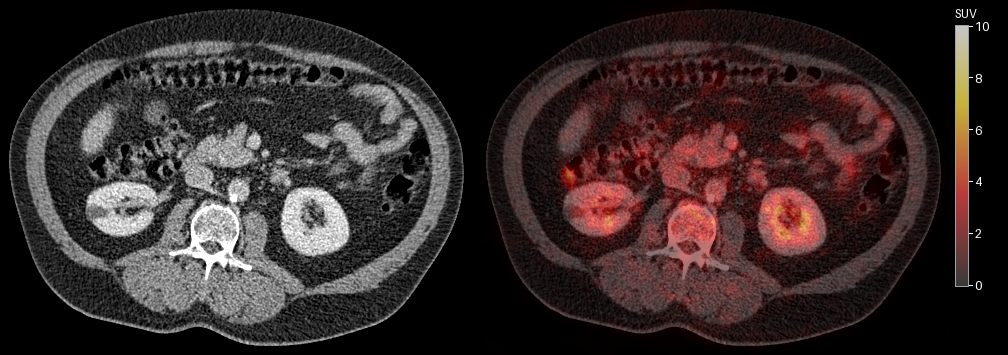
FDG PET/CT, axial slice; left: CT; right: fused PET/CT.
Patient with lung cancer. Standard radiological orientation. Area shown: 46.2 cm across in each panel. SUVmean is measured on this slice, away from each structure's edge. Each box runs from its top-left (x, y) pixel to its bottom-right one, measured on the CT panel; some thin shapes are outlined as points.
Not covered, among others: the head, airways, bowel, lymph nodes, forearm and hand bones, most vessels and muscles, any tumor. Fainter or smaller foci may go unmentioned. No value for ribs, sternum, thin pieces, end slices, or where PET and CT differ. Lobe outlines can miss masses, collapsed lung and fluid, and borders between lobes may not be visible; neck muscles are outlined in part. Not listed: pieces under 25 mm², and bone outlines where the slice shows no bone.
Abdominal level.
Structures:
Gallbladder: (144, 101) to (163, 124)
Left kidney: (281, 187) to (348, 255); SUVmean 3.1
Right kidney: (88, 182) to (156, 235); SUVmean 2.7
Liver: (81, 107) to (113, 153)
Pancreas: (200, 125) to (253, 166); SUVmean 2.4
Aorta: (228, 179) to (248, 200); SUVmean 2.4
Inferior vena cava: (185, 165) to (213, 187); SUVmean 2.3
Left deep back muscles: (211, 268) to (282, 320); SUVmean 0.9
Right deep back muscles: (126, 258) to (200, 309); SUVmean 0.9
Left psoas: (241, 213) to (265, 257); SUVmean 0.9
Right psoas: (163, 202) to (187, 243); SUVmean 1.1
Vertebra: outline (212, 204) (228, 208) (236, 216) (239, 230) (231, 255) (250, 265) (250, 269) (215, 260) (206, 278) (208, 265) (204, 258) (184, 252) (172, 255) (172, 251) (191, 246) (192, 219) (201, 208); SUVmean 3.1
Increased uptake in or close to the left kidney lies at (288, 197) to (318, 240), (314, 208) to (318, 214) and (320, 210) to (333, 235); highest among them: peak SUV 6.0 in this picture. Increased uptake in or close to the right kidney lies at (116, 200) to (120, 205) and (127, 212) to (137, 228); highest among them: peak SUV 5.2 in this picture.
Further areas of uptake in the abdomen or pelvis: (88, 171) to (95, 182); peak SUV 5.3 in this picture.